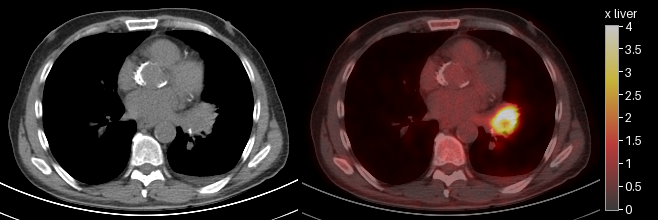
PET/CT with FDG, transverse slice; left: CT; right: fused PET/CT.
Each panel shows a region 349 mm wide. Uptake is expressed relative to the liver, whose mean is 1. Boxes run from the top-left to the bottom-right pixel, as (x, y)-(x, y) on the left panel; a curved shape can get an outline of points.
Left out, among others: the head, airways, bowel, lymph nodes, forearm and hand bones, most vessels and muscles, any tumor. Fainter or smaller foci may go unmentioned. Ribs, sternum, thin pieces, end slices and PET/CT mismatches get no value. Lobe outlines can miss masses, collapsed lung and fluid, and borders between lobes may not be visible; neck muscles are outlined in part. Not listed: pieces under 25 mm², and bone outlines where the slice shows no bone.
Chest.
Left lower lobe, (168, 114)-(251, 182), mean uptake 0.3 times the liver's. Right lower lobe (44, 101)-(135, 183): mean uptake 0.2 times the liver's. The right middle lobe is at (44, 32)-(146, 108), mean uptake 0.2 times the liver's. Left upper lobe, (169, 31)-(253, 117), mean uptake 0.2 times the liver's. The right upper lobe is at (83, 32)-(140, 44). Myocardium, (167, 59)-(204, 97), mean uptake 0.5 times the liver's. The left atrium is at (127, 89)-(179, 120), mean uptake 0.8 times the liver's. The right atrium is at (116, 58)-(134, 90), mean uptake 0.7 times the liver's. The right ventricle is at (144, 39)-(180, 68), mean uptake 0.7 times the liver's. Aorta, (154, 121)-(176, 142) and (140, 66)-(157, 85), mean uptake 0.7 times the liver's. The left deep back muscles are at (149, 182)-(186, 200), mean uptake 0.3 times the liver's. The right deep back muscles are at (109, 182)-(140, 199), mean uptake 0.3 times the liver's. Left scapula at (249, 146)-(269, 165). Right scapula at (32, 158)-(50, 173). The sternum is at (126, 19)-(157, 29). The vertebrae (parts of two levels) are at (132, 136)-(161, 165) and (131, 172)-(162, 184) and (142, 190)-(145, 196), mean uptake 1.1 times the liver's. The right ribs are at (40, 63)-(51, 81) and (35, 101)-(41, 117) and (39, 131)-(48, 150) and (125, 163)-(132, 175) and (54, 166)-(80, 189). Left ribs: (242, 60)-(253, 80) and (253, 103)-(259, 121) and (242, 138)-(253, 160) and (199, 178)-(229, 192).
A focus of increased uptake lies in the chest, left of the midline, at (186, 103)-(218, 136); peak above 4 times the liver's mean, the top of the scale.